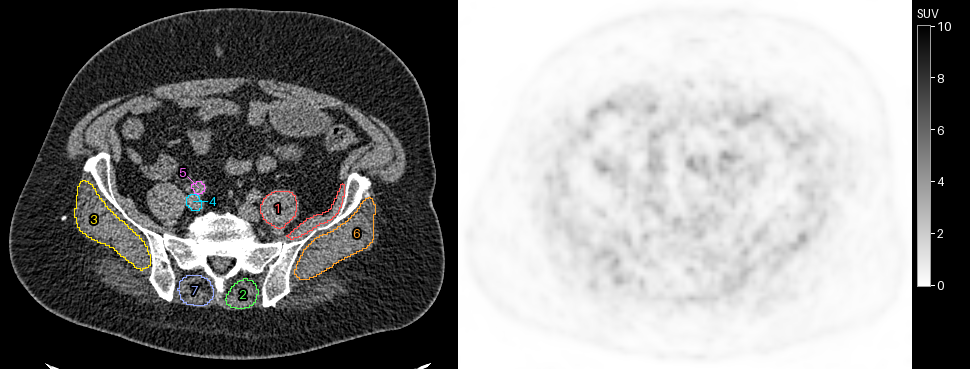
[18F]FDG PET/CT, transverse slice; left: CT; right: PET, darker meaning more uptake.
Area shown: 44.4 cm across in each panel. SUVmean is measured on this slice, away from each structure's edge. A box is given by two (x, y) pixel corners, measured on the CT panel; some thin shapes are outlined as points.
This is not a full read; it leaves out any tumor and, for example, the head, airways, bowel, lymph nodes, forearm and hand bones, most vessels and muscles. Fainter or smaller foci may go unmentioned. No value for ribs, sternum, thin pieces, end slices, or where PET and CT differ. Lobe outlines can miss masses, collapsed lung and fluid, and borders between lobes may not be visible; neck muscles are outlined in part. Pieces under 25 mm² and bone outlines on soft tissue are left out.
Pelvis.
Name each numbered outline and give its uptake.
1: left psoas and iliacus, SUVmean about 1.1
2: left deep back muscles, SUVmean about 1.3
3: right gluteus medius, SUVmean about 1.3
4: right iliac vein
5: right iliac artery
6: left gluteus medius, SUVmean about 1.5
7: right deep back muscles, SUVmean about 1.0
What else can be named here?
Left iliac artery: (250, 189)-(261, 199)
Left iliac vein: (239, 203)-(259, 220); SUVmean about 1.7
Left gluteus maximus: (293, 277)-(342, 304); SUVmean about 0.9
Right gluteus maximus: (91, 255)-(148, 299); SUVmean about 1.0
Right iliopsoas: (119, 183)-(184, 230); SUVmean about 1.0
Left ilium: outline (351, 172) (369, 180) (366, 191) (369, 194) (346, 217) (317, 231) (302, 244) (290, 266) (289, 291) (275, 304) (263, 307) (263, 281) (279, 257) (283, 243) (307, 237) (339, 213); SUVmean about 1.7
Right ilium: outline (102, 151) (108, 154) (108, 179) (119, 203) (142, 226) (161, 235) (162, 247) (175, 277) (170, 300) (159, 296) (149, 280) (153, 257) (148, 238) (109, 202) (93, 174) (85, 170) (88, 158); SUVmean about 1.6
Sacrum: (163, 234)-(281, 291); SUVmean about 1.4
Vertebra: (191, 212)-(244, 233); SUVmean about 1.8